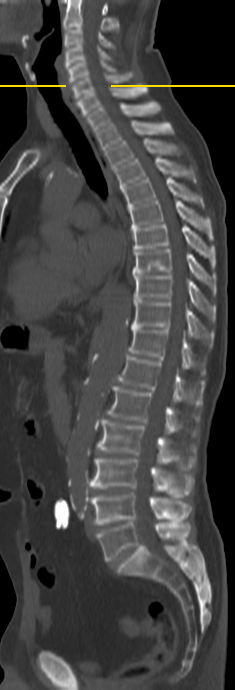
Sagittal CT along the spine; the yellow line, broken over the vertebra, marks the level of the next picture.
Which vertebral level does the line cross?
The line runs through the body of C6.
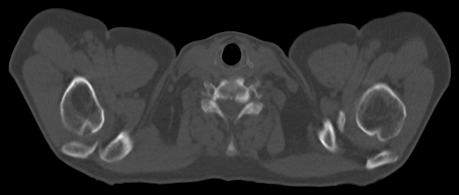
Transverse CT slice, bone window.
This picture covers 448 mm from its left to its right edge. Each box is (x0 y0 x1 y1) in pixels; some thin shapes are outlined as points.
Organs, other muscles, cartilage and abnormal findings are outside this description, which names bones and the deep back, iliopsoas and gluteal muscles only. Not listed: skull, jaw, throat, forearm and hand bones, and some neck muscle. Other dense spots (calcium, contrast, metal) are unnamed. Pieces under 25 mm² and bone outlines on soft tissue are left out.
On this slice:
- C6 vertebra: (201 77 261 101) and (236 105 260 120) and (201 105 226 121)
- Part of C7: (201 99 218 109) and (247 102 261 109) and (229 144 234 150)
- Left clavicle: (318 120 340 152)
- Right clavicle: (100 131 133 161)
- Left humerus: (355 82 405 141)
- Right humerus: (59 75 104 138)
- Left scapula: (366 150 395 169) and (335 111 344 136)
- Right scapula: (62 138 98 158)
- Left deep back muscles (part): (238 122 265 150)
- Right deep back muscles (part): (193 121 220 146)